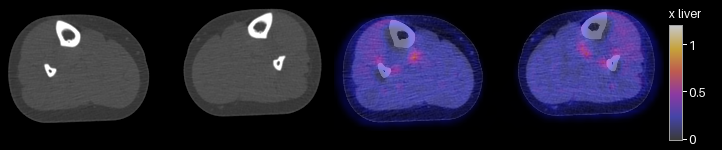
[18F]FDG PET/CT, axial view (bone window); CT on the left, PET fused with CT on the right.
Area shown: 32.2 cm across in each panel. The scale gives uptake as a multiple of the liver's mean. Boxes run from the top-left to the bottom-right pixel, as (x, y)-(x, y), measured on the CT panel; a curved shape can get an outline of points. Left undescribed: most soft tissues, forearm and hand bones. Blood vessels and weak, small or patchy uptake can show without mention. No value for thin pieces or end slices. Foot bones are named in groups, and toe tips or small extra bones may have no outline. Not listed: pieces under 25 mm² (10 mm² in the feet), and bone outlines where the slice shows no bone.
Lower legs.
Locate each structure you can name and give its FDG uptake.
| Structure | Location | Uptake |
|---|---|---|
| left fibula | (272, 55)-(285, 70) | - |
| right fibula | (44, 63)-(56, 77) | - |
| left tibia | (247, 12)-(273, 39) | mean uptake 0.1 times the liver's |
| right tibia | (55, 20)-(80, 48) | mean uptake 0.1 times the liver's |